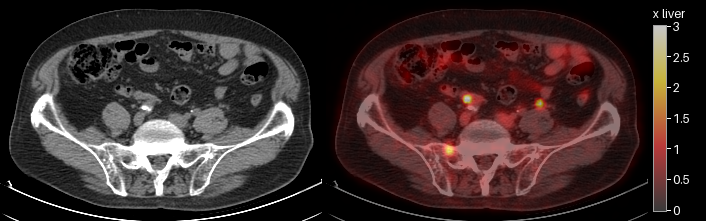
FDG PET/CT, axial slice; CT on the left, PET fused with CT on the right.
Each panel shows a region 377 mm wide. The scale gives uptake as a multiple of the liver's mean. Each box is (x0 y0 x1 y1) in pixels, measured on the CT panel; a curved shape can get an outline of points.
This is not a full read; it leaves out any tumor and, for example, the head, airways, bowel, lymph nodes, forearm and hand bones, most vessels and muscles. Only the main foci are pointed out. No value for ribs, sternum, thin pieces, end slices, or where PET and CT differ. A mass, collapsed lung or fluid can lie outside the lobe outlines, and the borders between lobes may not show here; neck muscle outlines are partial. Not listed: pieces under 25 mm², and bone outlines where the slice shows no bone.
Pelvic level.
On this slice:
- Left iliac artery: (185 109 198 117)
- Right iliac artery: (141 100 154 109)
- Left iliac vein: (168 113 187 128)
- Right iliac vein: (133 112 144 125)
- Left deep back muscles: (166 173 187 195); mean uptake 0.4 times the liver's
- Right deep back muscles: (127 172 153 195); mean uptake 0.5 times the liver's
- Left gluteus maximus: (210 176 243 193); mean uptake 0.3 times the liver's
- Right gluteus maximus: (82 177 104 192)
- Left gluteus medius: (215 134 284 176); mean uptake 0.3 times the liver's
- Right gluteus medius: outline 43,129 90,156 100,166 103,175 97,177 48,151 38,133; mean uptake 0.3 times the liver's
- Left psoas: (193 108 225 136); mean uptake 0.4 times the liver's
- Left iliacus: outline 266,116 262,128 251,136 225,144 215,142 217,138 237,128 253,126; mean uptake 0.4 times the liver's
- Right psoas: (103 104 129 132); mean uptake 0.5 times the liver's
- Right iliacus: (75 129 104 142); mean uptake 0.4 times the liver's
- Left ilium: outline 278,103 283,103 291,113 291,133 285,135 281,132 264,137 227,152 215,165 203,189 191,195 192,177 212,150 212,146 235,145 252,137 266,125; mean uptake 0.4 times the liver's
- Right ilium: outline 46,94 51,95 55,116 69,133 90,145 104,144 107,154 122,177 125,195 115,193 108,185 102,166 91,152 42,124 35,126 32,123 33,108; mean uptake 0.4 times the liver's
- Sacrum: (105 138 211 186); mean uptake 0.6 times the liver's
- Vertebra: (142 120 179 132)
There is also increased uptake at (138 96 144 102) and (211 100 216 105) (highest among them: peak over 3 x liver, where the scale ends), outside the named organs.